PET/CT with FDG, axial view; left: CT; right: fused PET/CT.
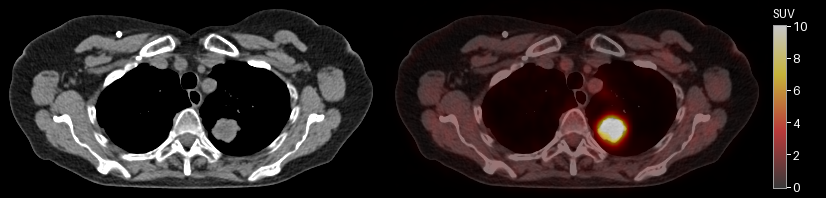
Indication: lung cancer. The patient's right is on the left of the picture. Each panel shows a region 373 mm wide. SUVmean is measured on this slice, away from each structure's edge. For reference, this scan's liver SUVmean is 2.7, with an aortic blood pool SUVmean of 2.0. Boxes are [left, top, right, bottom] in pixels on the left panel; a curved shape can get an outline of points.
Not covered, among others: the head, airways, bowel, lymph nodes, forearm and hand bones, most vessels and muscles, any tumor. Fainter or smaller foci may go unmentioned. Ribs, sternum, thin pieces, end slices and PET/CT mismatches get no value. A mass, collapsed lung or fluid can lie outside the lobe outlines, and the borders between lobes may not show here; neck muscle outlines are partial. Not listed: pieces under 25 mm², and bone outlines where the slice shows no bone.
The slice passes through the chest.
On this slice:
- Left lower lobe: [214, 143, 247, 155]
- Left upper lobe: [201, 62, 289, 153]; SUVmean 0.5, well below the liver
- Right upper lobe: [97, 63, 189, 152]; SUVmean 0.5, well below the liver
- Left deep back muscles: [191, 157, 213, 172]
- Right deep back muscles: [159, 156, 181, 170]; SUVmean 0.8
- Left clavicle: [205, 35, 237, 55]; SUVmean 0.4
- Right clavicle: [137, 36, 174, 58]; SUVmean 0.9
- Left scapula: outline 311,114 322,115 323,118 309,126 305,138 294,152 281,161 278,171 250,179 255,171 273,164 295,149 305,133
- Right scapula: outline 65,114 81,143 101,158 117,162 128,175 125,176 115,168 106,173 101,172 97,158 74,139 70,127 65,122 54,120 54,117
- Vertebrae (parts of two levels): [173, 109, 201, 135] and [157, 140, 186, 159] and [188, 140, 216, 161] and [184, 154, 190, 175]; SUVmean 1.4
- Right ribs: [129, 64, 134, 70] and [104, 69, 124, 87] and [88, 106, 95, 122] and outline 171,132 173,134 171,143 152,158 128,159 122,156 154,151 169,137 and [96, 134, 106, 145]
- Left ribs: [248, 62, 269, 68] and [287, 83, 297, 98] and [290, 108, 298, 122] and [200, 133, 218, 156] and [268, 134, 286, 152]
There is a focus of increased uptake in the left lung field, in or next to the left upper lobe (peak above SUV 10, the top of the scale), at [209, 114, 241, 145].